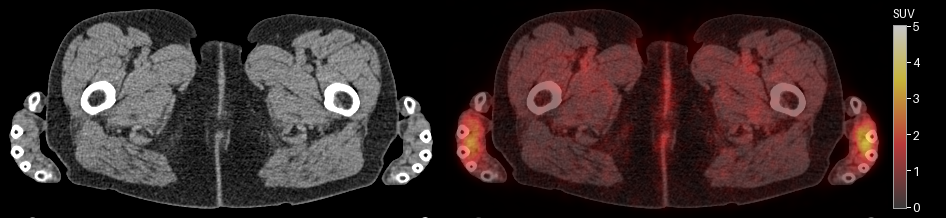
PET/CT with FDG, transverse slice; left: CT; right: fused PET/CT.
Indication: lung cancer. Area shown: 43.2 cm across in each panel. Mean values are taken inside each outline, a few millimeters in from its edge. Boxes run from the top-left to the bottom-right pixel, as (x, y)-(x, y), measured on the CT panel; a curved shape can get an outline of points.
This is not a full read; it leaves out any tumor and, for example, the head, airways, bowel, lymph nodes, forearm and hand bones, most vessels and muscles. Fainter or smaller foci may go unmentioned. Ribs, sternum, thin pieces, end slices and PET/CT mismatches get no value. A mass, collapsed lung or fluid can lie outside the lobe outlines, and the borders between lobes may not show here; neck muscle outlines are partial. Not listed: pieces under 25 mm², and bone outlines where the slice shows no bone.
Upper thighs.
The left gluteus maximus is at (264, 126)-(362, 185), mean SUV 0.6. Right gluteus maximus, (75, 126)-(169, 183), mean SUV 0.5. The left femur is at (324, 82)-(359, 115), mean SUV 0.7. Right femur, (81, 80)-(115, 113), mean SUV 0.7.